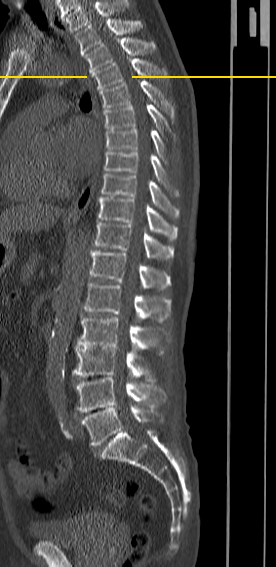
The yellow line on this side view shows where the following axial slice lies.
The line runs through the body of T4.
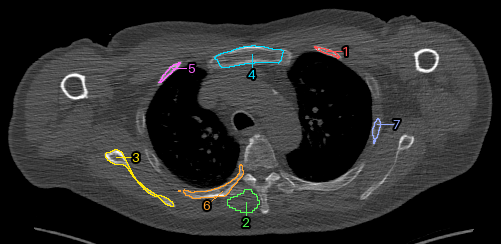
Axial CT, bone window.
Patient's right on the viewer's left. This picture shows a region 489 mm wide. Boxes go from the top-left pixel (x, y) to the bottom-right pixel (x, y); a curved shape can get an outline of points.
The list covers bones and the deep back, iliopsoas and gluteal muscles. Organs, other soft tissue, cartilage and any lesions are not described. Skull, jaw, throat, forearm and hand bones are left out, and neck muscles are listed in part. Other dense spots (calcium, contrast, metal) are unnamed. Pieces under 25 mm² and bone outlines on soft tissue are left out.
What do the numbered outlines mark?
1: left rib 2
2: right paraspinal muscles
3: right scapula
4: sternum
5: right rib 2
6: right rib 5
7: left rib 4
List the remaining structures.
T4: (243, 140) to (277, 168) and (256, 182) to (271, 213)
Part of T5: (278, 182) to (292, 193) and (266, 172) to (279, 181) and (231, 186) to (242, 195) and (244, 174) to (255, 181)
Left rib 3: (366, 75) to (378, 95)
Left rib 5: outline (362, 163) (354, 178) (331, 190) (296, 189) (280, 174) (281, 171) (303, 181) (324, 183) (334, 181)
Right rib 3: (136, 111) to (144, 133)
Right rib 4: (145, 149) to (159, 171)
Left humerus: (413, 48) to (439, 72)
Right humerus: (60, 72) to (88, 99)
Left scapula: outline (403, 134) (411, 135) (413, 137) (412, 144) (397, 155) (394, 165) (384, 181) (368, 196) (361, 198) (361, 195) (374, 183) (378, 182) (393, 164) (398, 141)
Left paraspinal muscles: (269, 189) to (300, 210)